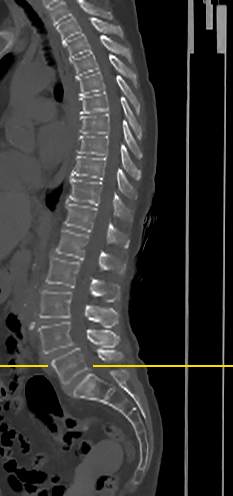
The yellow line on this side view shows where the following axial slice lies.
The slice is at L5.
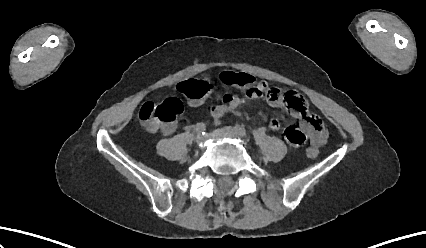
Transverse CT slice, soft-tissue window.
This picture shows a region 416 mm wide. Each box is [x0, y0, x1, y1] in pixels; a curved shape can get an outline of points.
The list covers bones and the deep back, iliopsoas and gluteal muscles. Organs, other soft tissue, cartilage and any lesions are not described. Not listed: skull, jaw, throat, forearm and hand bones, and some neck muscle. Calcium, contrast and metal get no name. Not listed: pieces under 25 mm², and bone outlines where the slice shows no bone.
L5 vertebra: [198, 140, 263, 174] and [196, 186, 210, 200] and [238, 184, 252, 196]. The left ilium is at outline 347,141 349,146 343,159 307,184 295,208 285,208 282,205 284,180 309,171. Right ilium at outline 99,128 105,128 115,148 142,171 169,181 171,211 163,219 155,213 149,190 141,180 111,154 96,146. Sacrum: [173, 178, 189, 191] and [193, 183, 201, 191]. The left deep back muscles are at [232, 193, 280, 226]. Right deep back muscles: [174, 198, 220, 228]. The right gluteus medius is at outline 107,158 119,162 136,176 145,187 145,192 141,192 128,178 113,168. Left psoas at [255, 130, 285, 160]. The right psoas is at [158, 132, 191, 158].